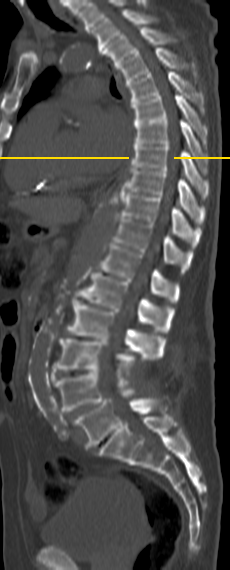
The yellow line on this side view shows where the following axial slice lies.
The line crosses the T8 vertebral body.
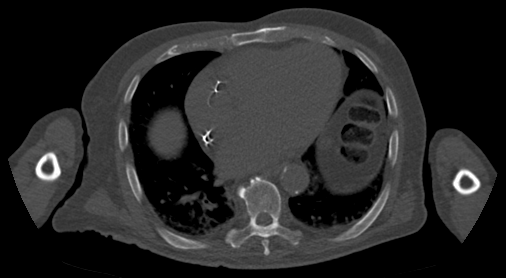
CT, axial slice, bone window.
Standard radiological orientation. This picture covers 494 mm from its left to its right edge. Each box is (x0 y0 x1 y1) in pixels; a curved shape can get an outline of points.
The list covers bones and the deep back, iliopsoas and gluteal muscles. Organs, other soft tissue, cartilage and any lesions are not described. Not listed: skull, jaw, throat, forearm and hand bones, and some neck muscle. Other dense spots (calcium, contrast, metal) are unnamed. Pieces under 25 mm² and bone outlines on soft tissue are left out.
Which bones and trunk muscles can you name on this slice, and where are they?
[{"structure": "part of T7", "location": "(262 239 269 254)"}, {"structure": "T8 vertebra", "location": "(231 178 299 246)"}, {"structure": "sternum", "location": "(231 28 264 45)"}, {"structure": "left humerus", "location": "(452 168 480 195)"}, {"structure": "right humerus", "location": "(35 151 60 182)"}, {"structure": "left deep back muscles", "location": "(271 238 309 255)"}, {"structure": "right deep back muscles", "location": "(222 238 261 255)"}, {"structure": "right ribs", "location": "(156 46 179 63) and (125 76 138 103) and (119 121 127 151) and (126 166 141 202) and (159 230 209 248) and (225 230 236 242)"}, {"structure": "left ribs", "location": "(322 36 335 45) and (354 50 376 72) and (387 89 396 117) and (388 130 398 166) and outline 385,187 389,189 383,208 366,229 355,237 328,240 347,232 358,223 373,208"}]